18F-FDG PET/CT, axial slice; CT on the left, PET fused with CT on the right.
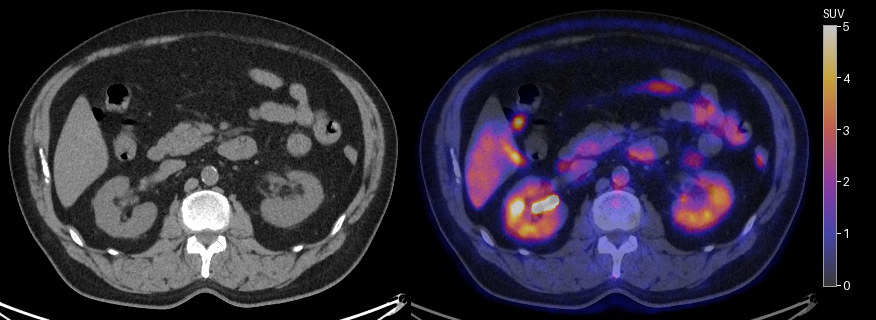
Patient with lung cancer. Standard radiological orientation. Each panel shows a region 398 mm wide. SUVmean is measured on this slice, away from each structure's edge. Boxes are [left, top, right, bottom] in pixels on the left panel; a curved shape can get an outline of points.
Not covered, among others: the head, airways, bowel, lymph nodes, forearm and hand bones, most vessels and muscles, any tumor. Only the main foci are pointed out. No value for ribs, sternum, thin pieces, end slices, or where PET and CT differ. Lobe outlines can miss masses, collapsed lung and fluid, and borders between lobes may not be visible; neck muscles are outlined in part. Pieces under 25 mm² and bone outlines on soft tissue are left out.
Abdominal level.
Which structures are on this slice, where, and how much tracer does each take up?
| Structure | Location | Uptake |
|---|---|---|
| left kidney | [261, 171, 323, 227] | SUVmean about 2.8 |
| right kidney | [93, 176, 157, 236] | SUVmean about 3.1 |
| liver | [53, 95, 108, 207] | SUVmean about 1.9 outside the focus |
| pancreas | [161, 123, 208, 155] | SUVmean about 1.1 |
| aorta | [201, 166, 218, 184] | SUVmean about 1.6 |
| inferior vena cava | [161, 160, 185, 173] | - |
| left deep back muscles | [213, 247, 288, 287] | SUVmean about 0.5 |
| right deep back muscles | [109, 251, 198, 289] | SUVmean about 0.6 |
| left psoas | [232, 202, 250, 235] | SUVmean about 0.5 |
| right psoas | [162, 205, 178, 237] | SUVmean about 0.6 |
| vertebrae (parts of two levels) | [182, 191, 228, 229] and [218, 236, 225, 247] and [187, 237, 194, 251] and outline 215,242 220,245 221,249 211,255 208,262 208,275 203,276 203,259 199,253 192,251 192,246 198,243 207,250 | SUVmean about 1.2 |
| right ribs | [43, 161, 48, 181] and [70, 230, 81, 244] | - |
| left rib | [333, 217, 343, 233] | - |
Increased uptake in or close to the right kidney lies at [99, 199, 112, 220], [113, 227, 121, 229] and [121, 195, 147, 213]; brightest of these: peak over SUV 5, where the scale ends.
There is a focus of increased uptake in the liver (peak SUV 4.7 in this picture), at [100, 153, 107, 160].
There is also increased uptake at [104, 118, 110, 126] (peak over SUV 5, where the scale ends).